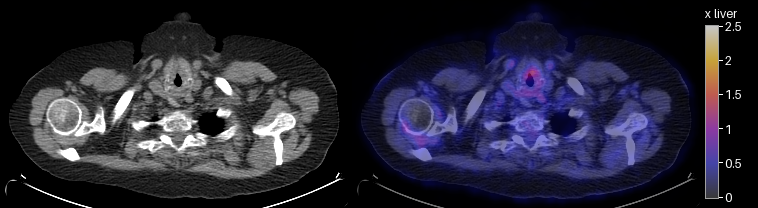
18F-FDG PET/CT, transverse slice; left: CT; right: fused PET/CT.
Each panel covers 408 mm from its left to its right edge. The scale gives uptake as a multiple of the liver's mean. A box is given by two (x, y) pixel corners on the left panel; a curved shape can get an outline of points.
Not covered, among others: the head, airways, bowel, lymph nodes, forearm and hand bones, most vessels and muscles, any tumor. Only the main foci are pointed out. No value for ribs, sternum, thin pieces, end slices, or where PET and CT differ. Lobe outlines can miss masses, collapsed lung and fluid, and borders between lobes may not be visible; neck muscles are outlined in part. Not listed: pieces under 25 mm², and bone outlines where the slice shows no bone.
The slice passes through the thoracic inlet.
Left upper lobe: (200, 114)-(222, 135). Left deep back muscles, (183, 147)-(207, 165), mean uptake 0.4 times the liver's. The right deep back muscles are at (154, 146)-(173, 164), mean uptake 0.3 times the liver's. The left clavicle is at (217, 78)-(232, 95). The right clavicle is at (112, 92)-(131, 123). The left humerus is at (281, 111)-(292, 114). Right humerus, (47, 98)-(82, 135), mean uptake 0.2 times the liver's. Left scapula, outline (279, 113) (292, 115) (295, 119) (293, 127) (279, 135) (283, 148) (281, 163) (276, 162) (273, 138) (253, 131) (254, 126) (270, 123), mean uptake 0.4 times the liver's. Right scapula, (74, 111)-(105, 135) and (58, 147)-(78, 159), mean uptake 0.3 times the liver's. The vertebrae (parts of two levels) are at (163, 117)-(190, 131) and (185, 136)-(204, 146) and (161, 137)-(173, 146) and (149, 141)-(162, 152) and (177, 142)-(186, 151), mean uptake 0.5 times the liver's. Right ribs: (132, 121)-(148, 130) and (138, 140)-(158, 148). The left ribs are at (217, 108)-(229, 117) and (194, 127)-(234, 142).